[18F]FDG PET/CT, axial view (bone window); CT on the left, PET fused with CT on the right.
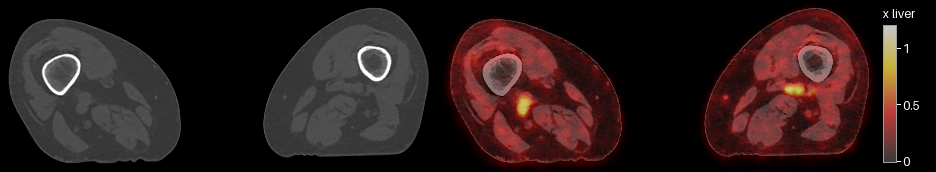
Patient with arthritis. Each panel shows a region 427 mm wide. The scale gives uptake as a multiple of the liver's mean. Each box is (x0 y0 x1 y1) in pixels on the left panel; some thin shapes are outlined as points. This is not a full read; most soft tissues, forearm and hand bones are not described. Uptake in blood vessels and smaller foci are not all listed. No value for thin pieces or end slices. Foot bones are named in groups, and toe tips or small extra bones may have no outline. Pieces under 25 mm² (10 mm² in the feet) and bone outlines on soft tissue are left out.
The slice passes through the thighs.
Left femur (356 44 391 81): about 0.1 x liver. Right femur, (41 52 80 94), about 0.1 x liver.